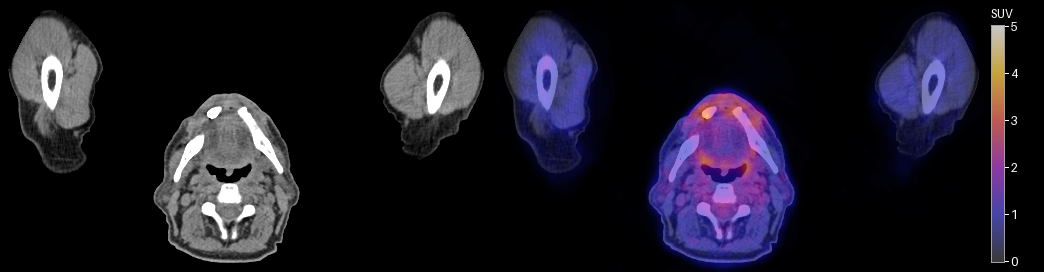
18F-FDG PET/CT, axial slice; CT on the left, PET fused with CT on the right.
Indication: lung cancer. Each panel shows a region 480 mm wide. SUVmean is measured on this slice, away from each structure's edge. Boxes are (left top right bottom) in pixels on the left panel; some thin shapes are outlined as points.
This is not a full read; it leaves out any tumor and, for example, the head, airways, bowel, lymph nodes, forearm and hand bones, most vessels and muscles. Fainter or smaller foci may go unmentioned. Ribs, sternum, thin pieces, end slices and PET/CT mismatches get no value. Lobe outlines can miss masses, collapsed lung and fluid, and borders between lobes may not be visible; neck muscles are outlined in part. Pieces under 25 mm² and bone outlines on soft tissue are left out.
Level of the upper cervical spine.
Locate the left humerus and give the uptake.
At (427 58 449 114); SUVmean 0.8.
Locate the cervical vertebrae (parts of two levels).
At (219 184 238 201) and (202 202 213 210) and (245 205 253 210) and (204 207 226 238) and (236 208 253 221).
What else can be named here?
Right humerus: (42 54 61 109); SUVmean 1.1